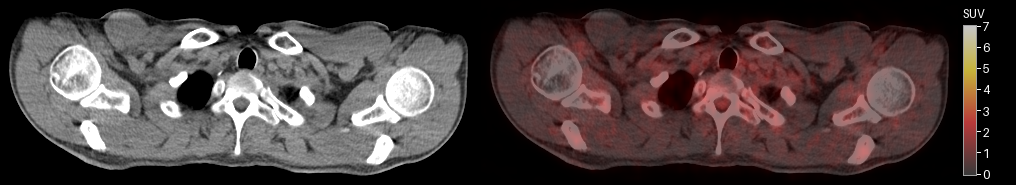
FDG PET/CT, axial slice; CT on the left, PET fused with CT on the right.
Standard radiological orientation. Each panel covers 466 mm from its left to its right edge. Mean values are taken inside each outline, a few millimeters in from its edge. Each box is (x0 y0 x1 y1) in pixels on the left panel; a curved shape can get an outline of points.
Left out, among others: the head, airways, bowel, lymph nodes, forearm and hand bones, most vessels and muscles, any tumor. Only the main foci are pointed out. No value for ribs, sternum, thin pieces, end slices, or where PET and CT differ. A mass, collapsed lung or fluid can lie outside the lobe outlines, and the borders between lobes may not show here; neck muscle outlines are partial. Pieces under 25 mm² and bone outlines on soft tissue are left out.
The slice passes through the thoracic inlet.
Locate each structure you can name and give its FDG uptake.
The right upper lobe is at (178 73 211 106). Left thyroid lobe: (260 51 269 60). Right thyroid lobe at (230 48 240 56). Left deep back muscles (245 119 276 150): SUVmean 0.7. The right deep back muscles are at (201 114 233 147), SUVmean 0.6. The left clavicle is at (270 32 302 54), SUVmean 1.0. Right clavicle, (179 28 216 49), SUVmean 0.6. Left humerus (383 66 433 117): SUVmean 0.4. Right humerus (49 45 101 100): SUVmean 0.4. The left scapula is at (351 95 400 128) and (366 134 395 164), SUVmean 1.0. Right scapula (80 84 129 112) and (78 120 104 148): SUVmean 1.0. The vertebrae (parts of two levels) are at (251 76 262 89) and outline 228,88 254,94 258,101 273,110 277,119 277,123 272,124 254,113 248,115 240,125 237,154 234,119 225,110 214,112 211,109 225,97, SUVmean 1.4. Right ribs: (169 73 187 87) and (213 82 223 94) and (161 102 180 117). Left ribs: (299 87 313 104) and outline 265,90 299,114 302,121 291,124 281,118 263,98.